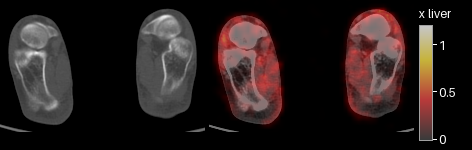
18F-FDG PET/CT, axial view (bone window); left: CT; right: fused PET/CT.
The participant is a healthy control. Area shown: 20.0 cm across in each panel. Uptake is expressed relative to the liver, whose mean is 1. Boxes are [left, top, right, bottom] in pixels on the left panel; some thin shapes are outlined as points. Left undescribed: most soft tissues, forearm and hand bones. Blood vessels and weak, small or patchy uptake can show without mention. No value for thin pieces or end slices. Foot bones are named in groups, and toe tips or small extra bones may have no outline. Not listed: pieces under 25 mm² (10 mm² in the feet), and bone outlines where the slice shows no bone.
The slice passes through the ankles or feet.
On this slice:
- Left tarsal bones: [143, 14, 191, 95] and [157, 97, 160, 101]; mean uptake 0.1 times the liver's
- Right tarsal bones: [15, 21, 58, 110]; mean uptake 0.1 times the liver's